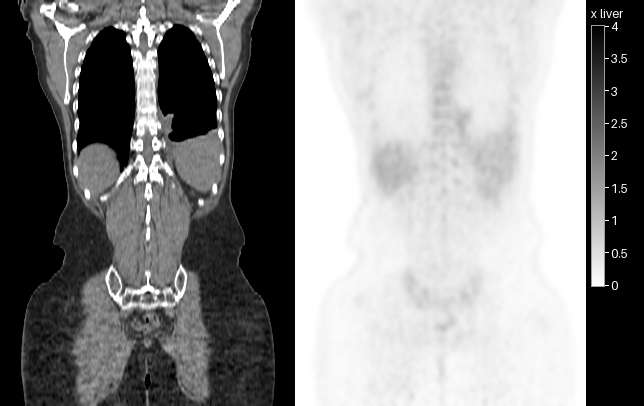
PET/CT with FDG, coronal reformat; CT on the left, PET in inverted gray scale on the right.
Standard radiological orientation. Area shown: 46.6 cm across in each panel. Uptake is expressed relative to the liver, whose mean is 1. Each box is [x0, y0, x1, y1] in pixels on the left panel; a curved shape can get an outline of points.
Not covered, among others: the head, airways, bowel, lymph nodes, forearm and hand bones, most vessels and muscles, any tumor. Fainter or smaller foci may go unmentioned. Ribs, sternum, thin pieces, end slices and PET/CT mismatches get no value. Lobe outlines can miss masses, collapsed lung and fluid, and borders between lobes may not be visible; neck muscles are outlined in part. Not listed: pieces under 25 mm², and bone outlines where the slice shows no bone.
The plane lies in the back part of the trunk.
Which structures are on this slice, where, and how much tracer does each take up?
Liver [79, 144, 118, 193]: mean uptake on this slice 1.0 times the whole liver's mean. Left lower lobe, [158, 41, 215, 143], mean uptake 0.3 times the liver's. The right lower lobe is at [77, 59, 133, 171], mean uptake 0.3 times the liver's. The left upper lobe is at [163, 25, 201, 52]. Right upper lobe, [80, 28, 129, 80], mean uptake 0.3 times the liver's. The spleen is at [175, 137, 220, 190], mean uptake 0.9 times the liver's. Left deep back muscles, [152, 184, 187, 286] and [147, 0, 162, 21], mean uptake 0.4 times the liver's. Right deep back muscles [108, 184, 144, 286] and [122, 0, 138, 24]: mean uptake 0.4 times the liver's. The left gluteus maximus is at [162, 275, 208, 399], mean uptake 0.3 times the liver's. Right gluteus maximus [75, 275, 130, 402]: mean uptake 0.3 times the liver's. Left ilium [174, 265, 186, 299]: mean uptake 0.6 times the liver's. Right ilium, [106, 265, 121, 299], mean uptake 0.7 times the liver's. The sacrum is at outline 147,272 149,286 153,287 154,290 159,290 159,293 155,294 158,302 164,302 163,290 170,287 176,297 174,305 152,305 151,308 147,308 146,305 129,305 128,308 122,308 119,305 120,297 123,296 127,287 128,290 140,290 141,287 144,287 147,283, mean uptake 0.7 times the liver's. Right clavicle at [60, 3, 77, 11]. Left scapula outline 228,0 239,0 239,2 231,9 219,28 223,50 223,77 221,77 221,44 218,40 215,25 210,24 209,21 206,24 205,21 200,21 197,16 202,16 203,19 218,19 223,9 226,8: mean uptake 0.5 times the liver's. Right scapula, outline 56,22 60,22 65,28 80,28 83,25 83,30 78,30 77,33 73,33 69,37 66,47 65,65 68,78 68,102 65,102 67,83 64,58 65,41 56,27 and [41, 3, 55, 18], mean uptake 0.5 times the liver's. The vertebrae (parts of 15 levels) are at [140, 6, 145, 15] and [137, 19, 149, 27] and [125, 22, 141, 36] and [144, 22, 160, 36] and [133, 34, 138, 46] and [148, 34, 152, 46] and [135, 50, 152, 65] and [136, 66, 154, 77] and [137, 78, 154, 93] and [137, 94, 155, 108] and [137, 106, 157, 121] and [136, 122, 156, 136] and [152, 137, 158, 149] and [136, 141, 142, 149] and [133, 156, 162, 180] and [134, 175, 138, 183] and [158, 175, 162, 183] and [144, 184, 151, 199] and [146, 206, 149, 224] and [146, 228, 149, 239], mean uptake 0.9 times the liver's. The right ribs are at [114, 22, 124, 27] and [86, 31, 95, 43] and [127, 37, 132, 43] and [131, 50, 135, 58] and [78, 53, 84, 61] and [133, 62, 136, 71] and [75, 69, 79, 77] and [73, 84, 77, 93] and [73, 100, 77, 111] and [75, 119, 78, 130] and [130, 137, 135, 149] and [73, 141, 76, 152] and [73, 166, 77, 177] and [118, 166, 131, 183] and [85, 187, 88, 199] and [100, 194, 107, 202]. The left ribs are at [161, 22, 171, 30] and [191, 28, 201, 33] and [155, 37, 161, 43] and [202, 44, 209, 52] and [152, 47, 156, 55] and [208, 59, 214, 68] and [152, 62, 154, 68] and [213, 75, 218, 83] and [216, 91, 221, 102] and [217, 109, 221, 121] and [158, 122, 160, 127] and [218, 131, 223, 140] and [161, 141, 164, 146] and [221, 153, 223, 165] and [164, 162, 171, 174] and [213, 184, 216, 193] and [199, 200, 203, 205].